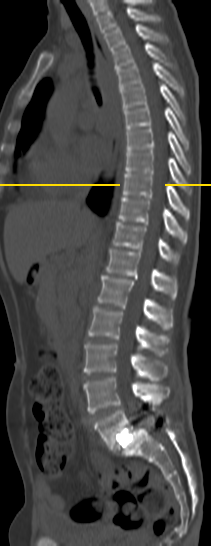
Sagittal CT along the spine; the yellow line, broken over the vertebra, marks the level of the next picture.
Level: T9.
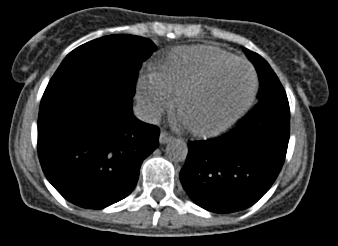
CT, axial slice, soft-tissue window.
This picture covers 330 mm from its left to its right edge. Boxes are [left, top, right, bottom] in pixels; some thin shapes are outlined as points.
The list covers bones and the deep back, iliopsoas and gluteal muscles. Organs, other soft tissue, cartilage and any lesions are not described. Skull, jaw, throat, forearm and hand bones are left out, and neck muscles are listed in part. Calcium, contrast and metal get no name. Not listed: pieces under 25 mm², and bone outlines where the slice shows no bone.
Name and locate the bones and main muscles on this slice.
Part of T8 at [154, 212, 159, 224]. T9 vertebra: [128, 158, 187, 213]. Left 5th rib: [246, 42, 261, 53]. Left 6th rib: [286, 86, 294, 111]. Left 7th rib at [286, 135, 294, 159]. Left 8th rib: [240, 183, 277, 218]. The left 9th rib is at [183, 200, 210, 216]. Right 5th rib at [64, 31, 99, 51]. The right 6th rib is at [37, 77, 48, 99]. The right 7th rib is at [32, 122, 36, 147]. The right 8th rib is at [44, 178, 67, 207]. Right 9th rib at [103, 194, 134, 212]. The left deep back muscles are at [160, 209, 202, 227]. The right deep back muscles are at [118, 208, 151, 225].